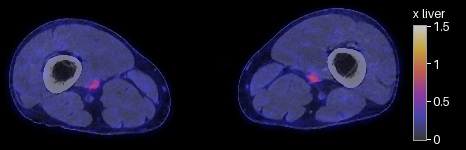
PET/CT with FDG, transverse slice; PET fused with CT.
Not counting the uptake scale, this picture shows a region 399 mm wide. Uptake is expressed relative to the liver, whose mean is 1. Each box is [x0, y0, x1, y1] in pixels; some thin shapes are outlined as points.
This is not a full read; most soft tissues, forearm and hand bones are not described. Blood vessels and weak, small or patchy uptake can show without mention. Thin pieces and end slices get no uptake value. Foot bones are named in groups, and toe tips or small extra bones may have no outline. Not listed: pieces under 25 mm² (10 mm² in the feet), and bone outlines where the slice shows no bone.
The slice passes through the thighs.
Left femur [327, 47, 366, 87]: mean uptake 0.1 times the liver's. Right femur, [43, 54, 82, 92], mean uptake 0.1 times the liver's.